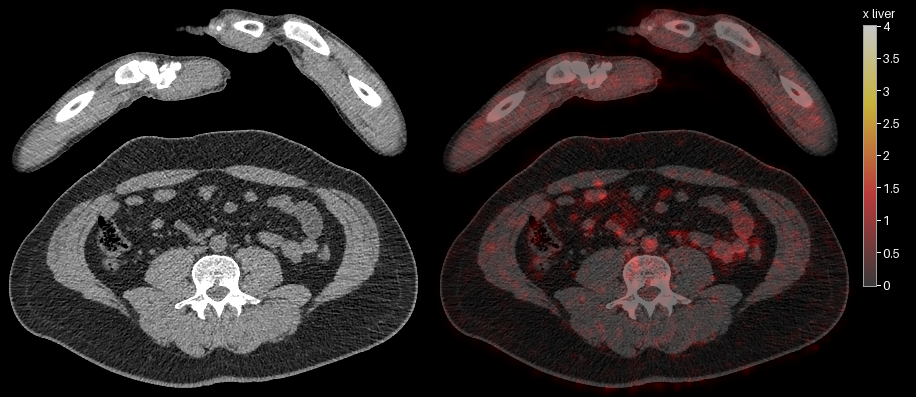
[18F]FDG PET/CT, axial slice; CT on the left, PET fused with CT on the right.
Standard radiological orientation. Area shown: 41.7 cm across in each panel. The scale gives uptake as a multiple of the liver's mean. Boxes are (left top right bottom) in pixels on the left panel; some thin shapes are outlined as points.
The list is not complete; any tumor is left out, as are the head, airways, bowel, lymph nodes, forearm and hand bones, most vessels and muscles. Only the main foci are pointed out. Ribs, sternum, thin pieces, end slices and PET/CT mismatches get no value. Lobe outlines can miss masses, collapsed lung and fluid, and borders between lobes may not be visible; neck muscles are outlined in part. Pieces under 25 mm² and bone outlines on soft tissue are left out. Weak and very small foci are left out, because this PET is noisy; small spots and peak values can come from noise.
The slice passes through the abdomen.
[{"structure": "aorta", "location": "(209 235 227 251)", "uptake": "about 1.1 x liver"}, {"structure": "left paraspinal muscles", "location": "(225 299 295 349)", "uptake": "about 0.1 x liver"}, {"structure": "right paraspinal muscles", "location": "(142 310 215 354)", "uptake": "about 0.1 x liver"}, {"structure": "left psoas muscle", "location": "(238 247 280 290)", "uptake": "about 0.1 x liver"}, {"structure": "right psoas muscle", "location": "(148 248 192 297)", "uptake": "about 0.1 x liver"}, {"structure": "vertebra", "location": "(176 255 258 318)", "uptake": "about 0.5 x liver"}]